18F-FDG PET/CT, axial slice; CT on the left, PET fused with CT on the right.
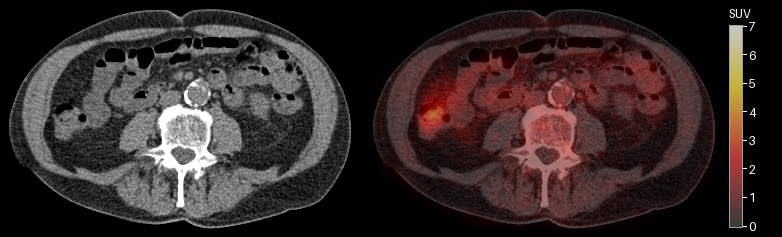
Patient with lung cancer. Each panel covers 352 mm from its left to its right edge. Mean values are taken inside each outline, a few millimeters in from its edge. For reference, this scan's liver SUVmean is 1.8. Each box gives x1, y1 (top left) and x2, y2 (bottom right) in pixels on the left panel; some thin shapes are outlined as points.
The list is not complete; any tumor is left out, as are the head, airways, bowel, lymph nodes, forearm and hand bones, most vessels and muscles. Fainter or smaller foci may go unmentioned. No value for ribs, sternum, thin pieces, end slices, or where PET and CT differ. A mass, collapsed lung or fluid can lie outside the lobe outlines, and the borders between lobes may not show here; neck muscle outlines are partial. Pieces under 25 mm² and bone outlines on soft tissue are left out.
Abdomen.
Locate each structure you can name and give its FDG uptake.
| Structure | Location | Uptake |
|---|---|---|
| left kidney | x1=254 y1=105 x2=266 y2=116 | - |
| aorta | x1=184 y1=83 x2=209 y2=105 | SUVmean 1.5, below the liver |
| inferior vena cava | x1=161 y1=91 x2=180 y2=105 | - |
| left deep back muscles | x1=187 y1=169 x2=247 y2=214 | SUVmean 0.6 |
| right deep back muscles | x1=117 y1=166 x2=173 y2=211 | SUVmean 0.6 |
| left psoas | x1=213 y1=111 x2=240 y2=153 | SUVmean 0.6 |
| right psoas | x1=121 y1=111 x2=155 y2=150 | SUVmean 0.6 |
| vertebra | x1=147 y1=108 x2=216 y2=207 | SUVmean 1.5 |